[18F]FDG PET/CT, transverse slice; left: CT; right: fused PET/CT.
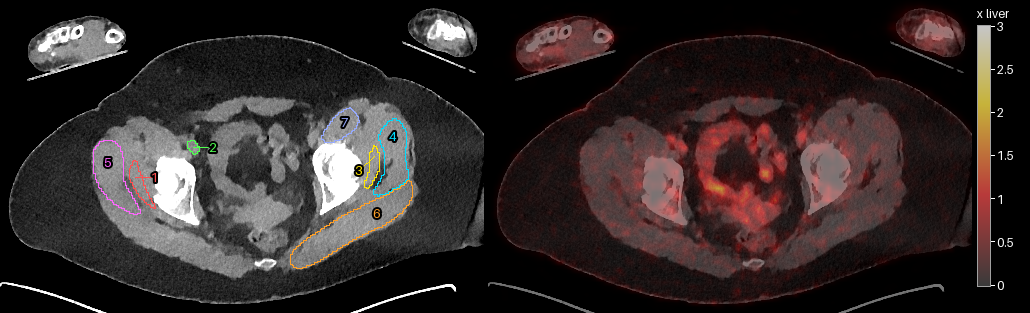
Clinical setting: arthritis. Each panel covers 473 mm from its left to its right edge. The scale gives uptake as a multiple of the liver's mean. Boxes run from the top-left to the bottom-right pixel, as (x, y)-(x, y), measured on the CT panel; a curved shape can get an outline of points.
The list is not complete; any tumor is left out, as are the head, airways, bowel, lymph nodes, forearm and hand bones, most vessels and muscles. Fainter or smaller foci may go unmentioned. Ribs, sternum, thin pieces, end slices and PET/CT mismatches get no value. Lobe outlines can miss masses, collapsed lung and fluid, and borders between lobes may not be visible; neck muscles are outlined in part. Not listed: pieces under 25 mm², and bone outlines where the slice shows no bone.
Pelvis.
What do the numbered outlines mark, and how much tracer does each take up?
1: right gluteus minimus, about 0.3 x liver
2: right external iliac or femoral vein
3: left gluteus minimus
4: left gluteus medius, about 0.2 x liver
5: right gluteus medius, about 0.2 x liver
6: left gluteus maximus, about 0.2 x liver
7: left iliopsoas muscle, about 0.2 x liver
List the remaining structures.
Left external iliac or femoral artery: (318, 121)-(325, 128)
Right external iliac or femoral artery: (180, 135)-(188, 142)
Left external iliac or femoral vein: (307, 129)-(319, 144)
Right gluteus maximus: outline (104, 200) (129, 214) (194, 235) (235, 255) (242, 260) (243, 270) (232, 276) (135, 241) (110, 219); about 0.2 x liver
Right iliopsoas muscle: (146, 126)-(185, 156); about 0.2 x liver
Left pelvic bone around the acetabulum: (311, 144)-(358, 215); about 0.4 x liver
Right pelvic bone around the acetabulum: (155, 157)-(198, 225); about 0.4 x liver
Coccyx or lowest sacrum: (259, 260)-(275, 270)
Left femur: (328, 148)-(362, 186); about 0.1 x liver
Right femur: (151, 171)-(180, 196)